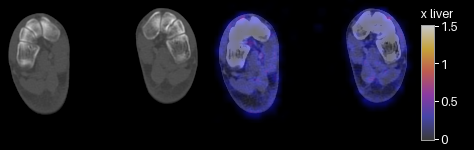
FDG PET/CT, transverse slice (bone window); left: CT; right: fused PET/CT.
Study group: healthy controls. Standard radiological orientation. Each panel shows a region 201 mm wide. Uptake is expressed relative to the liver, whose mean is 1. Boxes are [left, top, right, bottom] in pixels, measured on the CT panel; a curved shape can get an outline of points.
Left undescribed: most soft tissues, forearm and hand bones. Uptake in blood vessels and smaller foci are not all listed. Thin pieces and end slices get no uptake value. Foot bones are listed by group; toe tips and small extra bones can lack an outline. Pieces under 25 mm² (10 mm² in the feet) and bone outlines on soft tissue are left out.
Ankle or foot level.
Left tarsal bones, [143, 11, 189, 61], about 0.1 x liver. The right tarsal bones are at [16, 16, 59, 69], about 0.1 x liver.